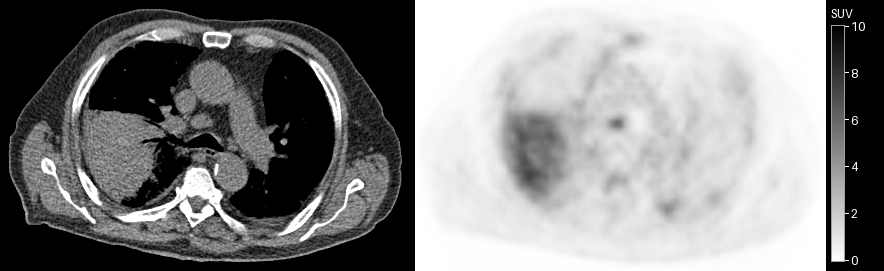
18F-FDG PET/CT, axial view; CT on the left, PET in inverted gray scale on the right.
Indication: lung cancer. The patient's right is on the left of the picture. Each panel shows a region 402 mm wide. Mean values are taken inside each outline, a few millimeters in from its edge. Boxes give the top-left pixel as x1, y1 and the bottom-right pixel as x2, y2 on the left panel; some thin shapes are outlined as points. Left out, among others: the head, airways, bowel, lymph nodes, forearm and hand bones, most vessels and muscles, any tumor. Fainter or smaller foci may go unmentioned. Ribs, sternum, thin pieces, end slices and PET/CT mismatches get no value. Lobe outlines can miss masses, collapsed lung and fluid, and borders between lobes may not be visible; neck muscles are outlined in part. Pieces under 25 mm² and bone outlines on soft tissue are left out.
The slice passes through the chest.
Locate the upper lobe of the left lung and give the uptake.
At x1=263 y1=51 x2=333 y2=199; mean SUV 1.3.
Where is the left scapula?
Outline 355,179 360,180 363,186 348,195 345,206 333,219 301,239 315,224 329,220 342,207 347,186.
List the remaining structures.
Right scapula: outline 44,158 53,162 57,179 71,200 77,206 85,208 94,221 64,197 56,178 42,169 41,163
Vertebrae (parts of two levels): x1=182 y1=168 x2=218 y2=201 and x1=182 y1=200 x2=190 y2=208 and x1=203 y1=205 x2=211 y2=211 and x1=180 y1=206 x2=213 y2=225; mean SUV 2.8
Left ribs: outline 311,60 322,69 335,89 341,128 336,127 328,94 312,68 and outline 319,197 315,208 301,225 287,233 279,234 288,227 289,223 300,212 304,211 and x1=212 y1=197 x2=246 y2=231
Pulmonary artery: x1=231 y1=94 x2=268 y2=161; mean SUV 2.0
Right ribs: x1=138 y1=31 x2=159 y2=39 and outline 102,57 104,61 94,74 79,110 74,111 72,116 74,98 83,78 and x1=78 y1=169 x2=101 y2=205 and outline 177,189 182,193 181,200 159,218 139,221 120,218 169,203 175,198
Upper lobe of the right lung: x1=88 y1=42 x2=199 y2=120 and x1=141 y1=182 x2=148 y2=190; mean SUV 1.4
Left paraspinal muscles: x1=199 y1=219 x2=233 y2=242; mean SUV 1.1
Right paraspinal muscles: x1=152 y1=215 x2=187 y2=234; mean SUV 1.1
Aorta: x1=191 y1=62 x2=233 y2=104 and x1=215 y1=154 x2=247 y2=191; mean SUV 1.8
Sternum: x1=203 y1=31 x2=230 y2=47
Increased uptake in the chest, right of the midline, next to the upper lobe of the right lung covers x1=88 y1=110 x2=154 y2=201 (SUV up to 7.5 here). There is a focus of increased uptake in the chest, near the midline (SUV up to 5.8 here), at x1=193 y1=117 x2=209 y2=129. Focal uptake in the chest, left of the midline, at x1=245 y1=200 x2=261 y2=215: SUV up to 4.5 here. A focus of increased uptake lies in the chest, right of the midline, next to the upper lobe of the right lung, at x1=162 y1=120 x2=168 y2=125; SUV up to 3.3 here.